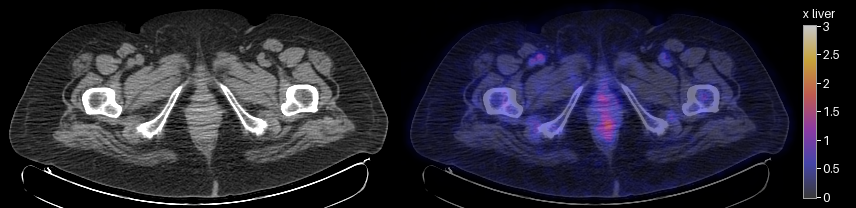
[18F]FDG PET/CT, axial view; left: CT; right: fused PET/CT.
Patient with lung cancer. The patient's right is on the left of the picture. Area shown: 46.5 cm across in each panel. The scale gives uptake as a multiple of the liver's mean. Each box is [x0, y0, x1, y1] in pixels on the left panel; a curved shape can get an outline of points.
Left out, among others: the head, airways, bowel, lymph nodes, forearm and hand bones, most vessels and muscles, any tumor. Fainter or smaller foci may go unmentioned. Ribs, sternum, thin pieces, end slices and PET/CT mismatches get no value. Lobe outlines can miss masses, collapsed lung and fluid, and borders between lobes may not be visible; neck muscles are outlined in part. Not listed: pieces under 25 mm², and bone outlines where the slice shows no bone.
The slice passes through the pelvis.
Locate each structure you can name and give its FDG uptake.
Left gluteus maximus [247, 115, 347, 162]: mean uptake 0.2 times the liver's. Right gluteus maximus [61, 121, 174, 164]: mean uptake 0.2 times the liver's. The left iliopsoas is at [280, 78, 288, 88]. The right iliopsoas is at [112, 81, 118, 89]. The left inferior pubic (ischiopubic) ramus and ischium are at outline 218,83 229,90 248,114 265,122 266,126 261,134 245,128, mean uptake 0.4 times the liver's. The right inferior pubic (ischiopubic) ramus and ischium are at outline 179,86 182,87 160,131 150,138 139,135 137,127 154,119, mean uptake 0.6 times the liver's. The left femur is at [282, 84, 318, 115], mean uptake 0.5 times the liver's. Right femur, [82, 87, 121, 117], mean uptake 0.6 times the liver's.